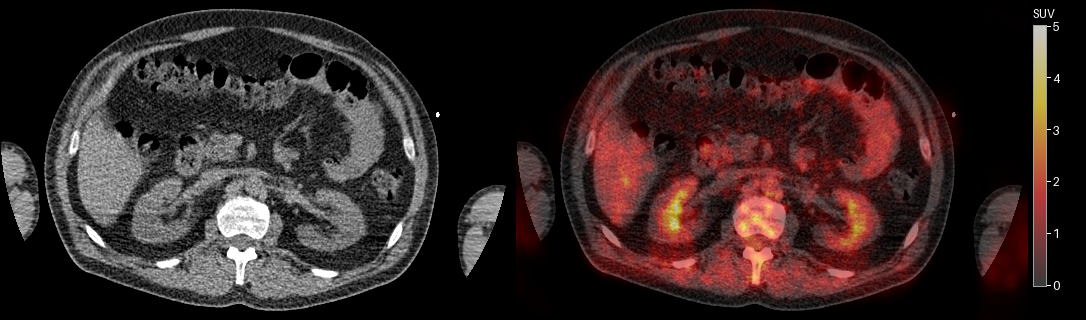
FDG PET/CT, transverse slice; CT on the left, PET fused with CT on the right.
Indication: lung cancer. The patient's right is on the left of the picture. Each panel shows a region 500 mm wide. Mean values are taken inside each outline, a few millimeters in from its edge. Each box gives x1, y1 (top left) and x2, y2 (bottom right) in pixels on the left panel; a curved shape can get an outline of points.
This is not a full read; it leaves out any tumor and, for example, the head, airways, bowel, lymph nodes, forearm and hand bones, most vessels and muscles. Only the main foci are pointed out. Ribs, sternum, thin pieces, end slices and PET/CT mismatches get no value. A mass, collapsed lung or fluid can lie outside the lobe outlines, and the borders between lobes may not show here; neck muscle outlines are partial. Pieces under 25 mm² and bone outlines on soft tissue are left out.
Abdomen.
| Structure | Location | Uptake |
|---|---|---|
| left kidney | x1=297 y1=189 x2=365 y2=250 | SUVmean about 1.8 |
| right kidney | x1=132 y1=178 x2=190 y2=242 | SUVmean about 1.9 |
| liver | x1=77 y1=112 x2=142 y2=225 | SUVmean about 1.4 |
| pancreas | x1=203 y1=131 x2=237 y2=160 | SUVmean about 0.8 |
| aorta | x1=244 y1=175 x2=263 y2=194 | SUVmean about 1.7 |
| inferior vena cava | x1=201 y1=168 x2=227 y2=184 | SUVmean about 0.7 |
| left deep back muscles | x1=248 y1=257 x2=316 y2=296 | SUVmean about 1.2 |
| right deep back muscles | x1=157 y1=254 x2=233 y2=291 | SUVmean about 1.2 |
| left psoas | x1=271 y1=214 x2=280 y2=239 | - |
| right psoas | x1=206 y1=218 x2=216 y2=239 | - |
| vertebra | x1=217 y1=198 x2=268 y2=237 and x1=228 y1=248 x2=256 y2=284 | SUVmean about 2.5 |
| right ribs | x1=71 y1=131 x2=79 y2=153 and x1=86 y1=226 x2=103 y2=245 and x1=157 y1=260 x2=177 y2=267 | - |
| left ribs | x1=405 y1=145 x2=413 y2=157 and x1=389 y1=223 x2=400 y2=245 and x1=312 y1=269 x2=337 y2=276 | - |
Increased uptake in or close to the right kidney lies at x1=155 y1=220 x2=160 y2=227 and x1=158 y1=203 x2=161 y2=210; brightest of these: peak SUV 4.7 in this picture.